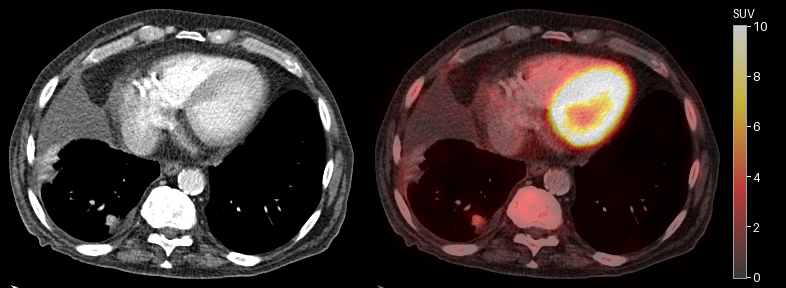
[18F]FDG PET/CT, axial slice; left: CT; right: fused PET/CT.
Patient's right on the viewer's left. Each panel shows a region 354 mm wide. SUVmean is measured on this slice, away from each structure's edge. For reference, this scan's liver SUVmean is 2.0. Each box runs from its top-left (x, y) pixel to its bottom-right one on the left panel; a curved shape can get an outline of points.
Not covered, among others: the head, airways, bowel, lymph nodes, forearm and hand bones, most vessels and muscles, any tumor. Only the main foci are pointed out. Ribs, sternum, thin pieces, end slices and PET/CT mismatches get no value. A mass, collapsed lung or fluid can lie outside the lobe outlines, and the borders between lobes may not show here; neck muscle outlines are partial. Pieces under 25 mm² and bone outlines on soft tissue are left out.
Chest.
Outlined structures:
- Left lower lobe: (205, 91) to (324, 253)
- Right lower lobe: (41, 139) to (159, 241)
- Myocardium: (183, 65) to (268, 146); over SUV 10, where the scale ends
- Right atrium: (119, 79) to (168, 147); SUVmean about 1.7, similar to the liver
- Left ventricle: (196, 77) to (252, 130); SUVmean about 5.5, well above the liver
- Right ventricle: (149, 53) to (247, 106); SUVmean about 2.8, above the liver
- Aorta: (177, 170) to (204, 195); SUVmean about 1.2, below the liver
- Inferior vena cava: (123, 131) to (158, 155)
- Left deep back muscles: (174, 250) to (221, 267); SUVmean about 0.7
- Right deep back muscles: (119, 245) to (162, 264); SUVmean about 0.6
- Sternum: (178, 31) to (203, 40)
- Vertebrae (parts of two levels): (142, 187) to (195, 229) and (148, 234) to (192, 253) and (162, 260) to (170, 267); SUVmean about 2.5
- Right ribs: (88, 51) to (93, 58) and (40, 79) to (56, 107) and (28, 137) to (33, 162) and (29, 191) to (50, 229) and (79, 245) to (111, 255)
- Left ribs: (288, 63) to (301, 73) and (319, 100) to (329, 130) and (322, 162) to (332, 187) and (296, 211) to (318, 241) and (226, 253) to (258, 264)
A focus of increased uptake lies in the chest, right of the midline, next to the right lower lobe, at (107, 215) to (115, 224); peak SUV 3.5 in this picture.